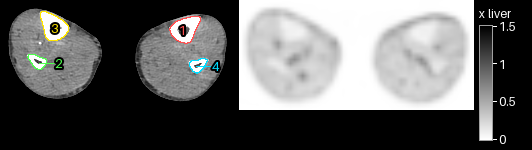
PET/CT with FDG, axial view; CT on the left, PET in inverted gray scale on the right.
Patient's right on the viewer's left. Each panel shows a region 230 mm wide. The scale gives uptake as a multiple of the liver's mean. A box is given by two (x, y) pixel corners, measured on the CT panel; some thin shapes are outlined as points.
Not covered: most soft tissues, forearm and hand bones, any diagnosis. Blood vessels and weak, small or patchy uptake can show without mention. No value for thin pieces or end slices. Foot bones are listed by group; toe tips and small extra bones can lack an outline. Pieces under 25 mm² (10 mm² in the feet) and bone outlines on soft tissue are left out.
The slice passes through the lower legs.
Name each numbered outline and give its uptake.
1: left tibia, mean uptake 0.1 times the liver's
2: right fibula
3: right tibia, mean uptake 0.1 times the liver's
4: left fibula